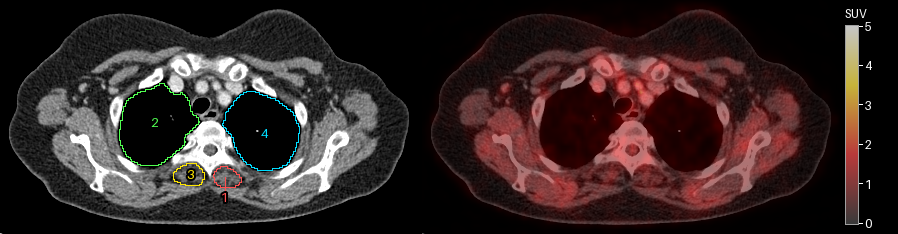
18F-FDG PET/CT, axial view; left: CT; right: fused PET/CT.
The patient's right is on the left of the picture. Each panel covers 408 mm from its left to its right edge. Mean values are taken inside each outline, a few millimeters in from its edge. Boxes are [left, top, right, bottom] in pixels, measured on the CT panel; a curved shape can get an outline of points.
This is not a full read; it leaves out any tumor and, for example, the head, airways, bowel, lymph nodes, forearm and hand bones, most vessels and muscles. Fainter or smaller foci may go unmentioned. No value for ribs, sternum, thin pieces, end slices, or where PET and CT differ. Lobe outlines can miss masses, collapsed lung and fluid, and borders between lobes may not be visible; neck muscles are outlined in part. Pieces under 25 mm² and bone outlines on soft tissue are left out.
Thoracic level.
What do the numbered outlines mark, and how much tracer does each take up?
1: left deep back muscles, SUVmean 0.9
2: right upper lobe, SUVmean 0.5
3: right deep back muscles, SUVmean 0.8
4: left upper lobe, SUVmean 0.5
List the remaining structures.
Left clavicle: [229, 63, 247, 79]; SUVmean 1.2
Right clavicle: [171, 58, 191, 75]; SUVmean 1.3
Left scapula: outline 336,131 346,132 348,141 333,154 328,187 319,190 320,177 312,173 304,174 287,189 280,189 291,176 299,175 321,160 329,138; SUVmean 0.9
Right scapula: outline 81,134 88,137 91,156 100,166 120,172 115,176 107,173 102,180 101,191 91,187 96,173 85,148 71,140 71,135
Sternum: [217, 58, 234, 71] and [186, 55, 200, 69]
Vertebrae (parts of two levels): [194, 121, 224, 136] and [179, 134, 238, 173]; SUVmean 1.3
Right ribs: [139, 69, 162, 88] and [111, 97, 121, 127] and [185, 136, 194, 148] and [173, 154, 180, 160] and [119, 157, 139, 171]
Left ribs: [253, 78, 275, 96] and [296, 103, 306, 125] and [227, 138, 231, 147] and [274, 160, 301, 177]